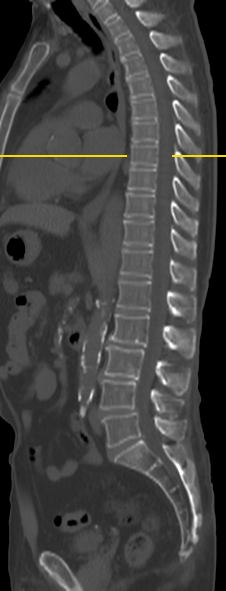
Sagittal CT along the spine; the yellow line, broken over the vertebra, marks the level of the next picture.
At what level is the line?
Level: T8.
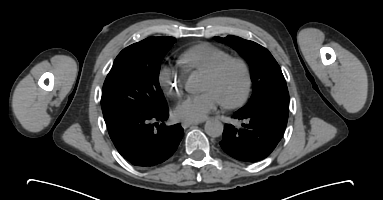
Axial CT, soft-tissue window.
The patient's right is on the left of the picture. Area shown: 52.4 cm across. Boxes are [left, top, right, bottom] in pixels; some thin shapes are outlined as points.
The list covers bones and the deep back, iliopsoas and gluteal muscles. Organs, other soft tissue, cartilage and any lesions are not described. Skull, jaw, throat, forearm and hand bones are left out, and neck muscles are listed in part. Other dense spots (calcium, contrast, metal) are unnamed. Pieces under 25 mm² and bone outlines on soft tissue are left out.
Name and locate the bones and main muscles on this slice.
Labeled structures:
Part of T7: [197, 173, 200, 180]
T8 vertebra: [183, 129, 221, 168]
Left 4th rib: [256, 38, 264, 45]
Left 5th rib: [281, 66, 289, 80]
Left 6th rib: [290, 98, 295, 113]
Left 7th rib: [285, 126, 291, 144]
Left 8th rib: [245, 158, 271, 171]
Right 5th rib: [103, 59, 112, 74]
Right 6th rib: [95, 87, 101, 102]
Right 7th rib: [98, 116, 105, 133]
Right 8th rib: outline 113,150 116,151 133,170 143,175 139,175 138,173 132,172 122,166 115,158
Sternum: [178, 27, 204, 35]
Left humerus: [320, 47, 335, 64]
Right humerus: [39, 72, 53, 90]
Left deep back muscles: [203, 167, 236, 180]
Right deep back muscles: [162, 167, 194, 181]